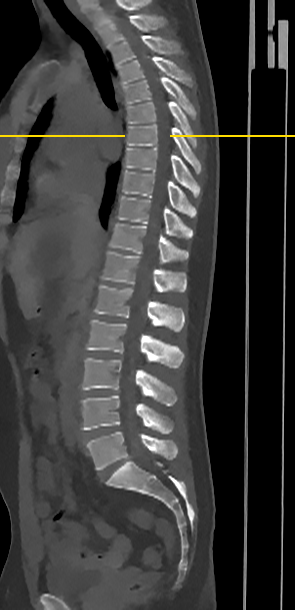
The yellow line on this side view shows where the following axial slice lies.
The line runs through the body of T7.
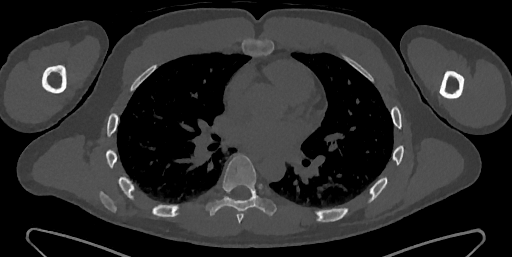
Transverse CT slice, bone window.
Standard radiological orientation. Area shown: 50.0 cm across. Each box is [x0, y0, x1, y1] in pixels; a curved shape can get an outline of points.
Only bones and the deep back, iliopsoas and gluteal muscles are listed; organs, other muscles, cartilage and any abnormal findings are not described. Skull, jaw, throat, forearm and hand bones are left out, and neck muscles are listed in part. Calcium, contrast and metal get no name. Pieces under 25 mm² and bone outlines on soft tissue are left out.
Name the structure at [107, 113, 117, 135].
Right 4th rib.
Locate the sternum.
At [242, 39, 273, 56].
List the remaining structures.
Left 7th rib: [311, 208, 347, 221]
Left deep back muscles: [244, 210, 294, 232]
Left 3rd rib: [341, 54, 373, 81]
Left 6th rib: [369, 177, 387, 201]
Left 4th rib: [391, 107, 400, 127]
Left humerus: [439, 70, 464, 99]
Right 3rd rib: [131, 65, 156, 90]
Left 5th rib: [392, 145, 404, 164]
Right 7th rib: [152, 205, 181, 217]
Right 6th rib: [118, 176, 133, 198]
Part of T6: [236, 215, 243, 221]
Right deep back muscles: [189, 208, 236, 232]
T7 vertebra: [222, 155, 255, 192] and [206, 196, 275, 214]
Right 5th rib: [106, 150, 116, 167]
Right scapula: [102, 194, 115, 210]
Right humerus: [41, 64, 66, 92]